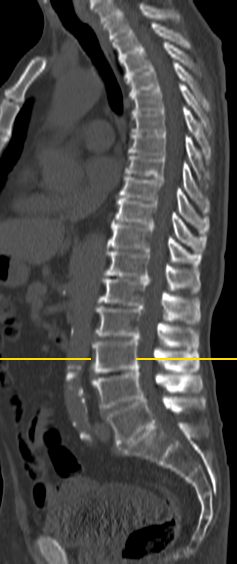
Sagittal CT along the spine; the yellow line, broken over the vertebra, marks the level of the next picture.
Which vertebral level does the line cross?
The line crosses the L3 vertebral body.
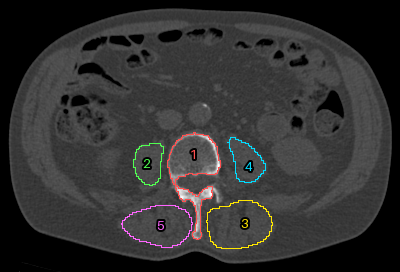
CT, axial slice, bone window.
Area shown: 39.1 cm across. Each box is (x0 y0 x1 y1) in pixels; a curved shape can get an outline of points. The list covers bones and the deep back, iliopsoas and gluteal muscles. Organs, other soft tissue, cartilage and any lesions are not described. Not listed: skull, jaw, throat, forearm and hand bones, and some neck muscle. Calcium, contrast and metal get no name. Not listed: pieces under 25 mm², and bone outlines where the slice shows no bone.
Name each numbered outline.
1: L3 vertebra
2: right psoas
3: left deep back muscles
4: left psoas
5: right deep back muscles
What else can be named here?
Part of L4: (213 188 221 202)